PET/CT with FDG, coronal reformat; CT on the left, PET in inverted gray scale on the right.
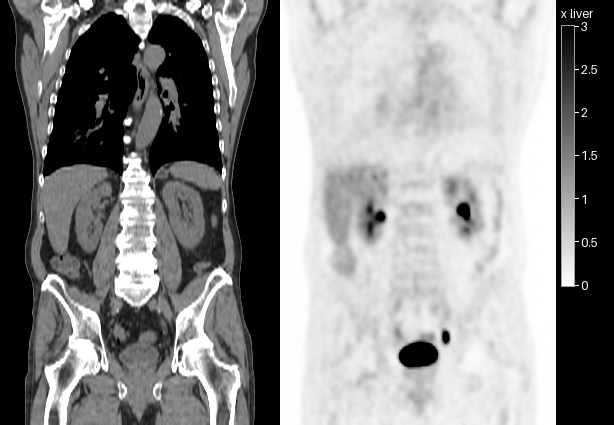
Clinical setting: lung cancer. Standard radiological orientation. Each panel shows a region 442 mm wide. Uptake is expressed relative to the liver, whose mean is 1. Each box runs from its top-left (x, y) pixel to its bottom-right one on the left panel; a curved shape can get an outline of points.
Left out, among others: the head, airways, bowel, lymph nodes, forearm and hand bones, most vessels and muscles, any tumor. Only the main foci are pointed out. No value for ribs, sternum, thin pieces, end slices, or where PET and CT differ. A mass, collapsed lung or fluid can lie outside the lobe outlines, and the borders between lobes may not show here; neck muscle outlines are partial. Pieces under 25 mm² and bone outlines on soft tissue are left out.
The plane lies in the back part of the trunk.
Anatomy and uptake:
Urinary bladder: (120, 344) to (157, 365); peak above 3 times the liver's mean, the top of the scale
Left kidney: (162, 181) to (203, 246); mean uptake 1.1 times the liver's
Right kidney: (75, 184) to (111, 252); mean uptake 1.4 times the liver's
Liver: (43, 166) to (107, 255); mean uptake on this slice 1.1 times the whole liver's mean
Left lower lobe: (150, 91) to (221, 174); mean uptake 0.3 times the liver's
Right lower lobe: (44, 69) to (136, 174); mean uptake 0.5 times the liver's
Right middle lobe: (54, 100) to (91, 127)
Left upper lobe: (149, 16) to (213, 105); mean uptake 0.3 times the liver's
Right upper lobe: (56, 12) to (138, 105); mean uptake 0.3 times the liver's
Spleen: (170, 159) to (220, 190)
Aorta: (135, 91) to (161, 149) and (144, 47) to (164, 71); mean uptake 0.8 times the liver's
Left iliac vein: (158, 297) to (171, 321)
Pulmonary artery: (161, 78) to (177, 99)
Left gluteus medius: (216, 284) to (242, 358); mean uptake 0.2 times the liver's
Right gluteus medius: (34, 294) to (56, 361); mean uptake 0.3 times the liver's
Left gluteus minimus: outline (210, 300) (213, 300) (214, 303) (213, 330) (218, 337) (219, 343) (224, 347) (228, 358) (221, 358) (214, 344) (208, 340) (208, 334) (203, 324); mean uptake 0.2 times the liver's
Right gluteus minimus: (49, 303) to (72, 358); mean uptake 0.3 times the liver's
Left psoas: (155, 203) to (179, 290); mean uptake 0.3 times the liver's
Left iliopsoas: (175, 278) to (205, 311); mean uptake 0.3 times the liver's
Right iliopsoas: outline (114, 206) (117, 206) (117, 227) (114, 237) (114, 274) (104, 293) (98, 297) (96, 311) (93, 311) (92, 308) (85, 308) (79, 302) (75, 302) (70, 296) (70, 291) (74, 287) (75, 291) (81, 291) (82, 294) (98, 296) (92, 274) (93, 266) (105, 225); mean uptake 0.3 times the liver's
Left ilium and acetabulum: outline (215, 269) (222, 269) (231, 278) (231, 283) (223, 283) (219, 290) (215, 291) (204, 312) (202, 330) (207, 340) (212, 344) (211, 349) (204, 349) (203, 346) (195, 346) (194, 349) (189, 349) (184, 355) (178, 356) (178, 361) (182, 362) (182, 368) (186, 369) (185, 374) (182, 374) (181, 371) (173, 371) (172, 362) (178, 316) (183, 309) (187, 309) (191, 303) (195, 303) (198, 297) (202, 296) (208, 278); mean uptake 0.4 times the liver's
Left inferior pubic (ischiopubic) ramus: (152, 381) to (160, 399)
Right ilium and acetabulum: outline (47, 275) (57, 275) (62, 281) (65, 293) (70, 300) (78, 303) (79, 306) (84, 306) (85, 309) (90, 309) (91, 312) (95, 312) (100, 325) (102, 346) (107, 362) (106, 371) (103, 368) (97, 368) (98, 362) (101, 361) (100, 355) (94, 355) (89, 349) (72, 349) (69, 346) (69, 337) (72, 336) (73, 325) (67, 309) (54, 293) (50, 293) (49, 290) (41, 290); mean uptake 0.5 times the liver's
Right inferior pubic (ischiopubic) ramus: (118, 381) to (125, 399)
Sacrum: (115, 281) to (157, 305); mean uptake 0.6 times the liver's
Left clavicle: (187, 0) to (200, 11)
Right clavicle: (79, 0) to (91, 8)
Left femur: (182, 344) to (239, 424); mean uptake 0.2 times the liver's
Right femur: (44, 347) to (97, 424); mean uptake 0.3 times the liver's
Left humerus: (222, 0) to (245, 24); mean uptake 0.2 times the liver's
Right humerus: (41, 0) to (61, 18); mean uptake 0.2 times the liver's
Left scapula: outline (214, 12) (221, 12) (222, 18) (226, 22) (229, 22) (230, 25) (236, 25) (231, 37) (230, 50) (231, 68) (236, 87) (235, 99) (232, 105) (230, 102) (230, 84) (226, 71) (226, 62) (220, 43) (220, 34) (214, 21) and (203, 6) to (212, 18); mean uptake 0.4 times the liver's
Right scapula: (44, 3) to (79, 52) and (38, 81) to (41, 93); mean uptake 0.4 times the liver's
Vertebrae (parts of 9 levels): (125, 0) to (152, 5) and (124, 3) to (164, 27) and (137, 28) to (148, 36) and (127, 159) to (143, 174) and (123, 178) to (151, 196) and (121, 200) to (153, 218) and (119, 219) to (155, 240) and (117, 244) to (153, 261) and (120, 259) to (155, 280); mean uptake 0.6 times the liver's
Right ribs: (118, 9) to (127, 18) and (79, 25) to (89, 33) and (66, 50) to (69, 58) and (60, 66) to (64, 74) and (56, 81) to (61, 90) and (50, 94) to (55, 102) and (49, 109) to (54, 115) and (48, 122) to (52, 133) and (43, 147) to (46, 158) and (39, 175) to (43, 186) and (39, 212) to (43, 221)
Left ribs: outline (167, 6) (175, 6) (176, 9) (184, 12) (184, 15) (188, 16) (192, 22) (193, 27) (187, 24) (186, 21) (183, 21) (182, 18) (179, 18) (178, 15) (158, 15) (158, 12) (163, 12) and (203, 41) to (207, 49) and (208, 59) to (213, 71) and (212, 75) to (217, 83) and (214, 91) to (219, 99) and (214, 103) to (219, 111) and (216, 122) to (220, 130) and (220, 141) to (223, 152) and (222, 169) to (225, 177) and (223, 200) to (225, 211)
On PET there is increased uptake at (177, 203) to (190, 221) and (185, 228) to (188, 230), in or next to the left kidney (highest among them: peak above 3 times the liver's mean, the top of the scale). On PET there is increased uptake at (86, 203) to (105, 233), in or next to the right kidney (peak above 3 times the liver's mean, the top of the scale).
There is increased uptake outside the named organs at (162, 331) to (169, 343) (peak above 3 times the liver's mean, the top of the scale).